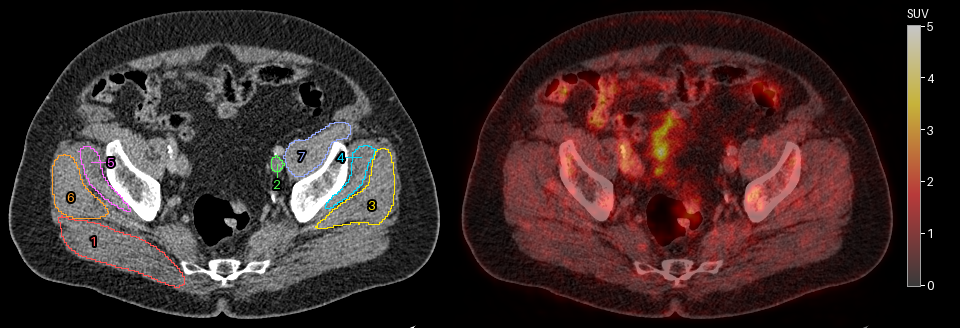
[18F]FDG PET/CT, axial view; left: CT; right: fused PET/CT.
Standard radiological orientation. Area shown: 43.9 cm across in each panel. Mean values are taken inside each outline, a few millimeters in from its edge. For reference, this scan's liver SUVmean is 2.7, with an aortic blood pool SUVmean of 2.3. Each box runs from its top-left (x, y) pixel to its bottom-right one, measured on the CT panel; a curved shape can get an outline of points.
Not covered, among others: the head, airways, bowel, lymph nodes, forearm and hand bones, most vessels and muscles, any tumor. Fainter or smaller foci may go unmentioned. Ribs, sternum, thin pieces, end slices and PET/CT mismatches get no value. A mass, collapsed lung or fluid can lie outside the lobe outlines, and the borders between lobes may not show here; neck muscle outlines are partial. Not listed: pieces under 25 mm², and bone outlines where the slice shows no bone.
Pelvic level.
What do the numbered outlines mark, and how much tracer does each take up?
1: right gluteus maximus, SUVmean 0.7
2: left iliac vein
3: left gluteus medius, SUVmean 1.0
4: left gluteus minimus, SUVmean 0.9
5: right gluteus minimus, SUVmean 1.1
6: right gluteus medius, SUVmean 0.9
7: left iliopsoas, SUVmean 0.9
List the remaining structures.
Left iliac artery: (274, 146) to (284, 154)
Right iliac artery: (166, 137) to (177, 171)
Right iliac vein: (175, 155) to (187, 174)
Left gluteus maximus: (265, 223) to (385, 287); SUVmean 0.7
Right iliopsoas: (94, 125) to (165, 174); SUVmean 1.0
Left ilium: (291, 142) to (347, 221); SUVmean 1.5
Right ilium: (106, 142) to (159, 221); SUVmean 1.2
Sacrum: (181, 259) to (268, 284); SUVmean 0.7